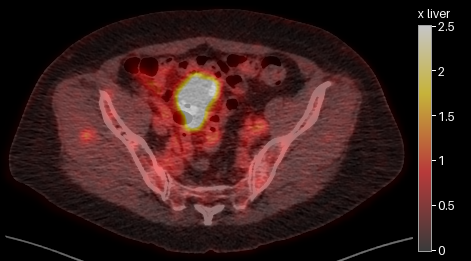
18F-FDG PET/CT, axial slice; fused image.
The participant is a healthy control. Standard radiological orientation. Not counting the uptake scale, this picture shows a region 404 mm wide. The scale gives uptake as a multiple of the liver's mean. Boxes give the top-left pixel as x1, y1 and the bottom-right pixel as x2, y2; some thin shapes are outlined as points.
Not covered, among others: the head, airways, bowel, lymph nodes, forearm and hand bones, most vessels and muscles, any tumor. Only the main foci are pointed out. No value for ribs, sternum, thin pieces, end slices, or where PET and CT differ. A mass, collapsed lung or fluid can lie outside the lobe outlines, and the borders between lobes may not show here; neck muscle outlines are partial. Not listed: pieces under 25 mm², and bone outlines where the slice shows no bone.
Pelvic level.
The left iliac artery is at x1=255 y1=118 x2=266 y2=131. Right iliac artery at x1=150 y1=97 x2=171 y2=123. Left iliac vein: x1=246 y1=127 x2=260 y2=139. The right iliac vein is at x1=153 y1=115 x2=166 y2=134. Left deep back muscles: x1=223 y1=212 x2=237 y2=222. Right deep back muscles: x1=179 y1=209 x2=198 y2=220. Left gluteus maximus outline 324,169 332,169 332,176 315,193 258,219 250,217 250,210 270,195: mean uptake 0.3 times the liver's. Right gluteus maximus, outline 64,160 71,160 131,187 144,197 160,201 171,212 171,222 150,219 86,188 67,173, mean uptake 0.3 times the liver's. Left gluteus medius, outline 347,90 354,92 355,108 351,128 340,151 326,162 304,169 286,182 276,183 281,164 306,138 329,122, mean uptake 0.3 times the liver's. Right gluteus medius, outline 61,92 69,93 78,101 92,129 137,169 142,178 140,182 129,182 105,169 76,162 67,154 62,145 55,105 56,95, mean uptake 0.4 times the liver's. Left gluteus minimus, outline 329,89 339,89 342,97 328,122 317,131 298,139 315,123 324,93, mean uptake 0.3 times the liver's. The right gluteus minimus is at outline 84,92 92,93 101,120 114,133 123,149 113,145 90,123 81,97, mean uptake 0.3 times the liver's. Left iliopsoas, x1=264 y1=75 x2=320 y2=136, mean uptake 0.3 times the liver's. The right iliopsoas is at x1=96 y1=75 x2=149 y2=132, mean uptake 0.4 times the liver's. Left ilium, outline 326,81 331,85 323,93 314,123 289,143 268,185 253,197 252,172 259,150 295,125 318,87, mean uptake 0.6 times the liver's. Right ilium, outline 99,90 108,95 120,119 145,141 155,162 162,167 166,178 163,196 147,185 126,144 104,122, mean uptake 0.6 times the liver's. Sacrum outline 253,160 252,199 247,200 243,208 236,209 229,197 223,197 220,200 223,208 212,215 209,225 204,223 203,214 195,208 197,197 186,194 183,198 185,208 182,209 173,209 170,200 166,199 167,174 181,186 232,187 246,177: mean uptake 0.5 times the liver's.
Further areas of uptake in the abdomen or pelvis: x1=177 y1=75 x2=216 y2=128; peak above 2.5 times the liver's mean, the top of the scale.